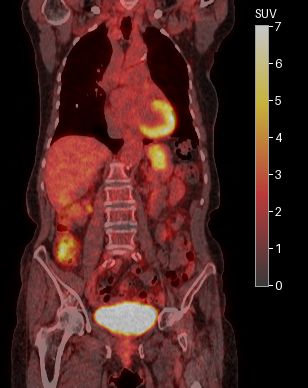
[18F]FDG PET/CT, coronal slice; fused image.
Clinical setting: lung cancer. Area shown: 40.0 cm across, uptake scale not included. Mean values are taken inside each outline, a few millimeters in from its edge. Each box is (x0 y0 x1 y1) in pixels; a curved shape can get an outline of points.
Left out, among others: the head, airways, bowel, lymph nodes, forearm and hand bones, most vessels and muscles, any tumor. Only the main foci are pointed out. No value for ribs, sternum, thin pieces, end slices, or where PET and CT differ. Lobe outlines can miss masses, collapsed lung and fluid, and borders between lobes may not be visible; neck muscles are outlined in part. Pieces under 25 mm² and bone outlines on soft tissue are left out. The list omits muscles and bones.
The plane lies in the middle of the trunk.
Left adrenal gland at (142 163 146 175). Right adrenal gland: (90 174 97 183). Urinary bladder, (94 300 154 335), peak above SUV 7, the top of the scale. Right kidney (69 204 87 224): SUVmean 2.6. Liver, (45 137 109 211), SUVmean 2.6. Left lower lobe at (172 129 197 143) and (142 141 150 143). Right lower lobe, (51 111 121 151), SUVmean 0.5. Right middle lobe (59 81 104 113): SUVmean 0.6. Left upper lobe, (144 28 193 128), SUVmean 0.6. Right upper lobe (61 24 111 83): SUVmean 0.5. Pancreas (147 172 158 186): SUVmean 2.3. Stomach, (145 144 172 181), SUVmean 4.0. Myocardium outline 154,99 167,101 172,109 174,118 174,128 171,134 160,140 147,138 140,130 141,127 149,133 162,133 167,128 168,118 166,111 162,104 153,104 151,101: SUVmean 5.4. The left atrium is at (114 90 148 126), SUVmean 2.3. Right atrium (105 109 122 132): SUVmean 1.6. The left ventricle is at (141 103 167 132), SUVmean 2.9. Aorta (120 139 141 166) and (125 45 144 65): SUVmean 2.1. The left iliac artery is at (131 251 140 260). The left external iliac artery is at (160 292 163 299). Right iliac artery: outline 107,259 111,259 113,263 108,267 104,267 99,273 97,273 92,284 89,286 88,279 93,275 98,266 100,266. Left external iliac or femoral vein: (158 296 163 306). The left iliac vein is at (121 253 129 258). The right iliac vein is at (84 287 91 299). Right common iliac vein at (103 251 111 258). Inferior vena cava: (107 126 123 140). Pulmonary artery (122 66 146 85): SUVmean 1.9.
Increased uptake in or close to the right kidney lies at (88 206 90 211); peak SUV 4.4 in this picture.
Further areas of uptake in the abdomen or pelvis: (57 238 72 260); peak SUV 6.4 in this picture.